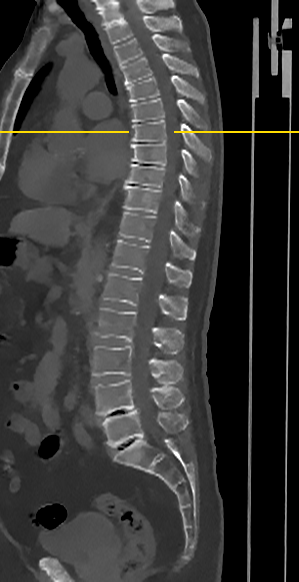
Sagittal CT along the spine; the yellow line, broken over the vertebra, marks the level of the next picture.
The slice is at T7.
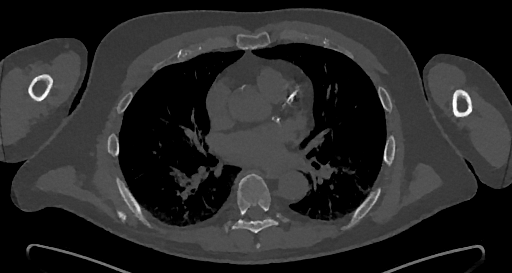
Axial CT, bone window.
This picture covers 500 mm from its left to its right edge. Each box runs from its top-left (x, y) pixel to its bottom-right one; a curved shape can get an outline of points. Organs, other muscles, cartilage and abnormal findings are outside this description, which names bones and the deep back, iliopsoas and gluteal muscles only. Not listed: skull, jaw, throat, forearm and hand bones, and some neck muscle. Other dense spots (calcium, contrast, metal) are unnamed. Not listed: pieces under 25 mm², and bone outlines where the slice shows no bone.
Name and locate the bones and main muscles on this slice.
T7: (238, 174) to (271, 212) and (235, 219) to (277, 233). Left rib 4: (336, 48) to (353, 58). The left rib 5 is at (378, 88) to (391, 111). Left rib 6: (383, 135) to (394, 165). Left rib 7 at outline (377, 189) (379, 189) (379, 195) (364, 215) (350, 227) (341, 228) (351, 221) (358, 206). Left rib 8 at (276, 213) to (287, 221). Right rib 4: (152, 60) to (165, 71). The right rib 5 is at (117, 92) to (131, 113). Right rib 6 at (107, 134) to (119, 156). The right rib 7 is at outline (117, 179) (128, 189) (134, 201) (139, 205) (143, 218) (151, 227) (144, 224) (124, 201) (118, 188). The sternum is at (236, 32) to (270, 49). The left humerus is at (453, 88) to (473, 117). Right humerus at (27, 73) to (52, 100). Left paraspinal muscles: (261, 228) to (311, 247). The right paraspinal muscles are at (206, 229) to (253, 250).